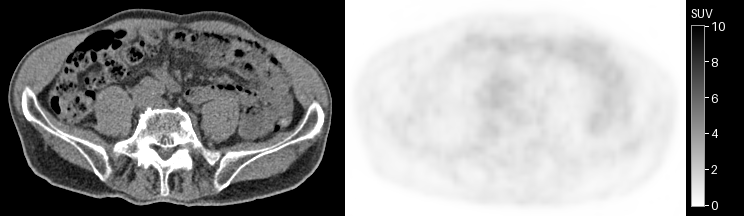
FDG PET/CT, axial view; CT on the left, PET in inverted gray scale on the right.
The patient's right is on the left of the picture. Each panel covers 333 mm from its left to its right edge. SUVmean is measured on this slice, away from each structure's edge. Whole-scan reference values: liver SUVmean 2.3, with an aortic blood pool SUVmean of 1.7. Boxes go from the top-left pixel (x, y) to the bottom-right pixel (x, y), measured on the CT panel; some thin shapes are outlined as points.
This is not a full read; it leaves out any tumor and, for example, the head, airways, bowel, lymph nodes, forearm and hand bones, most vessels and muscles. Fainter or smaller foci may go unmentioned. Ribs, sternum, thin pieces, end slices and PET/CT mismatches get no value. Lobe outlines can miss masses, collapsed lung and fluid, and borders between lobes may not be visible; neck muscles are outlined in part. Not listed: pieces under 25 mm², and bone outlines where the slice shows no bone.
Pelvis.
Left common iliac artery: (154, 82) to (165, 94). The right common iliac artery is at (143, 79) to (155, 88). Left deep back muscles, (171, 174) to (210, 199), SUVmean 0.8. Right deep back muscles, (114, 165) to (158, 198), SUVmean 0.7. Left gluteus medius, (236, 140) to (309, 181), SUVmean 0.6. Right gluteus medius, outline (40, 131) (73, 146) (87, 160) (88, 168) (79, 167) (63, 158) (46, 144), SUVmean 0.8. Left psoas (200, 97) to (236, 138): SUVmean 0.7. The left iliacus is at outline (280, 132) (290, 133) (279, 141) (264, 147) (248, 150) (231, 148) (234, 143) (261, 142). The right psoas is at (96, 88) to (133, 133), SUVmean 0.8. The right iliacus is at outline (49, 115) (65, 125) (90, 129) (95, 132) (98, 138) (83, 138) (78, 134) (63, 130) (52, 122). Left ilium, outline (313, 102) (321, 106) (324, 116) (312, 138) (262, 154) (243, 165) (221, 190) (214, 187) (214, 176) (226, 152) (256, 151) (282, 142) (300, 127), SUVmean 0.8. Right ilium, outline (26, 86) (33, 91) (39, 108) (52, 125) (104, 148) (112, 171) (104, 181) (75, 145) (26, 118) (22, 108), SUVmean 0.9. Sacrum at (203, 151) to (219, 164). Vertebra, (116, 108) to (202, 195), SUVmean 1.3.